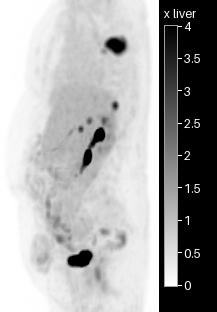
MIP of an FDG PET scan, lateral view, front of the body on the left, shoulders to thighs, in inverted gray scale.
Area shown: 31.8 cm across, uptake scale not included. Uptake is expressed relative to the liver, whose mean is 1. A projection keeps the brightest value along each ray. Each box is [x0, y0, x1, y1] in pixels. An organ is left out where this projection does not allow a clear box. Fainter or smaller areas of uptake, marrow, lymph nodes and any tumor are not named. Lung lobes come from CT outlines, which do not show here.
| Structure | Location | Uptake |
|---|---|---|
| liver | [40, 80, 119, 192] | projected value about 1.1 x the liver's mean |
| urinary bladder | [65, 249, 94, 270] | peak over 4 x liver, where the scale ends |
| kidney region | [71, 109, 118, 180] | peak over 4 x liver, where the scale ends |
Focal uptake at the level of the chest, at [103, 35, 128, 56]: peak over 4 x liver, where the scale ends. There is a focus of increased uptake at the level of the chest (peak uptake 3.7 times the liver's mean), at [111, 101, 119, 110]. There is a focus of increased uptake at the level of the abdomen (peak uptake 3.3 times the liver's mean), at [77, 126, 82, 132].
Further areas of uptake project over the abdomen or pelvis at [57, 236, 63, 242]; peak uptake 2.3 times the liver's mean.